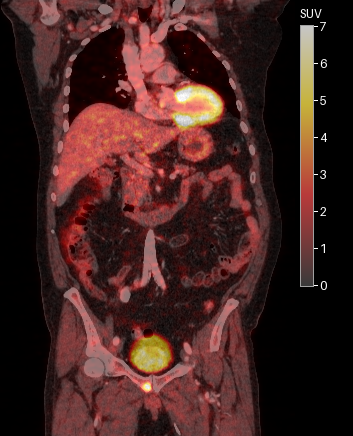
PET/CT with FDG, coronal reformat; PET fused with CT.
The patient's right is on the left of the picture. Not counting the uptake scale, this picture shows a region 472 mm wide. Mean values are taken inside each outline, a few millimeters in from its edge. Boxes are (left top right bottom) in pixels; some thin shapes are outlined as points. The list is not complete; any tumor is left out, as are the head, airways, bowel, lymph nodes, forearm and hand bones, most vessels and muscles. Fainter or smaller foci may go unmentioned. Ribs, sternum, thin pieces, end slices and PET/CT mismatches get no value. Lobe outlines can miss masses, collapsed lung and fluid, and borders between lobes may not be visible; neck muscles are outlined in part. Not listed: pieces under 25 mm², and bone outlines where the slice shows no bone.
The plane lies in the middle of the trunk.
[{"structure": "urinary bladder", "location": "(134 346 166 372)", "uptake": "peak SUV 6.5 in this picture"}, {"structure": "liver", "location": "(56 103 186 205)", "uptake": "SUVmean 2.4"}, {"structure": "right lower lobe", "location": "(68 86 127 121)", "uptake": "SUVmean 0.4, well below the liver"}, {"structure": "right middle lobe", "location": "(94 83 128 102)"}, {"structure": "left upper lobe", "location": "outline 182,30 193,33 223,65 227,81 234,94 238,117 227,109 224,98 213,87 207,83 192,79 180,70 180,61 177,54 173,52 167,37 173,31", "uptake": "SUVmean 0.5, well below the liver"}, {"structure": "right upper lobe", "location": "(70 28 125 85)", "uptake": "SUVmean 0.4, well below the liver"}, {"structure": "pancreas", "location": "(129 171 149 203) and (173 163 194 175)", "uptake": "SUVmean 2.1, similar to the liver"}, {"structure": "stomach", "location": "(178 127 213 160)", "uptake": "SUVmean 2.2, similar to the liver"}, {"structure": "left thyroid lobe", "location": "(152 0 157 16)"}, {"structure": "myocardium", "location": "outline 191,82 207,84 219,94 223,101 223,109 219,115 198,123 181,123 169,117 167,108 184,118 203,118 216,111 218,107 216,99 203,88 194,87 181,94 175,92 180,84", "uptake": "SUVmean 4.9, well above the liver"}, {"structure": "right atrium", "location": "(134 97 165 118)", "uptake": "SUVmean 1.9, below the liver"}, {"structure": "left ventricle", "location": "(167 88 217 117)", "uptake": "SUVmean 4.0, above the liver"}, {"structure": "aorta", "location": "(140 44 163 72) and (144 229 155 263) and (159 92 166 98)", "uptake": "SUVmean 1.6, below the liver"}, {"structure": "left common iliac artery", "location": "(151 262 165 287)", "uptake": "SUVmean 1.2, below the liver"}, {"structure": "left external iliac or femoral artery", "location": "(183 343 191 353)"}, {"structure": "right common iliac artery", "location": "(140 262 149 285)"}, {"structure": "right iliac artery", "location": "(120 286 128 301)"}, {"structure": "right external iliac artery", "location": "(112 336 117 344)"}, {"structure": "left external iliac or femoral vein", "location": "(180 349 188 361)"}, {"structure": "right external iliac or femoral vein", "location": "(115 341 122 352)"}, {"structure": "right common iliac vein", "location": "(134 280 136 284)"}, {"structure": "portal and splenic vein", "location": "outline 124,152 127,152 129,158 149,169 152,172 151,177 126,164 119,156 and (169 170 179 179) and (100 151 110 154)"}, {"structure": "pulmonary artery", "location": "(148 63 174 82)", "uptake": "SUVmean 1.5, below the liver"}, {"structure": "left gluteus medius", "location": "(233 337 238 344)"}, {"structure": "right gluteus medius", "location": "(56 309 73 361)", "uptake": "SUVmean 1.2"}, {"structure": "left gluteus minimus", "location": "(222 315 234 346)", "uptake": "SUVmean 0.9"}, {"structure": "right gluteus minimus", "location": "(72 305 83 352)", "uptake": "SUVmean 1.1"}, {"structure": "left iliopsoas", "location": "(192 308 222 384)", "uptake": "SUVmean 1.1"}, {"structure": "right iliopsoas", "location": "outline 84,303 101,321 104,322 110,319 111,350 102,346 98,332 86,312 and (80 378 95 396)", "uptake": "SUVmean 1.0"}, {"structure": "left ilium", "location": "outline 229,298 233,298 238,302 224,318 219,332 217,349 211,350 209,346 211,333 222,316 225,303", "uptake": "SUVmean 1.5"}, {"structure": "left pubic bone", "location": "outline 178,363 191,366 193,364 193,366 183,374 173,376 158,391 154,391 154,375 163,375", "uptake": "SUVmean 1.4"}, {"structure": "right ilium, acetabulum and pubic bone", "location": "outline 71,287 74,287 78,292 81,304 97,334 99,344 115,358 122,360 137,375 150,377 150,389 148,391 145,391 125,374 117,374 116,376 111,374 108,376 105,374 103,362 86,353 87,335 84,320 75,305 64,296 65,291", "uptake": "SUVmean 1.4 away from the focus"}, {"structure": "left clavicle", "location": "(172 0 183 12)"}, {"structure": "right clavicle", "location": "(98 4 111 13)"}, {"structure": "right femur", "location": "(84 357 103 377)", "uptake": "SUVmean 0.8"}, {"structure": "right humerus", "location": "(39 0 58 23)", "uptake": "SUVmean 1.0"}, {"structure": "right ribs", "location": "(98 24 109 30) and (82 39 89 44) and (70 54 75 60) and (65 68 70 76) and (64 86 69 94) and (63 104 67 111) and (64 120 67 130) and (58 141 61 151) and (53 166 57 174) and (51 193 55 200)"}, {"structure": "left ribs", "location": "(175 23 185 29) and (197 33 204 40) and (213 51 219 55) and (222 60 228 68) and (228 78 234 88) and (236 99 240 110) and (241 121 246 132) and (249 144 254 154) and (250 172 254 181)"}]
Increased uptake in or close to the urinary bladder lies at (131 335 169 370); peak SUV 6.5 in this picture.
A focus of increased uptake lies in the right pubic body, at (142 382 150 389); peak above SUV 7, the top of the scale.